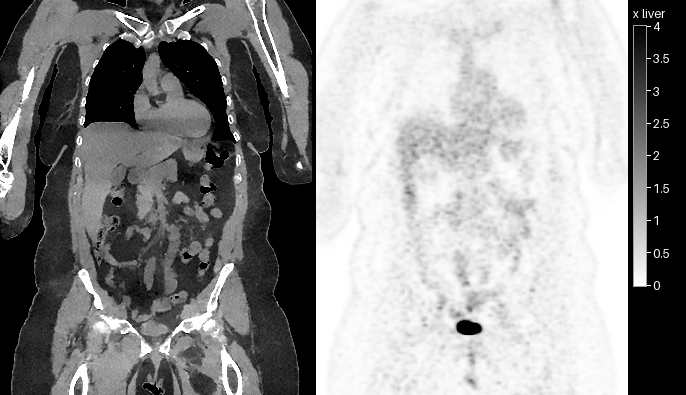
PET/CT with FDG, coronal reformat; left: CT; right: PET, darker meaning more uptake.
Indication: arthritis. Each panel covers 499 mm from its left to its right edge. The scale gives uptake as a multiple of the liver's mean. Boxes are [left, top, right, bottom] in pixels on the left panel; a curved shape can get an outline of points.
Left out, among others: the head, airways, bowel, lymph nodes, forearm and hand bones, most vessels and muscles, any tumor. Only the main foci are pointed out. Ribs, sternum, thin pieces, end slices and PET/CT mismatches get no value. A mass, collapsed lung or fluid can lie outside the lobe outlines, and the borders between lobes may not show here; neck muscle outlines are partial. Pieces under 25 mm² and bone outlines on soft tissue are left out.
The plane lies in the front part of the trunk.
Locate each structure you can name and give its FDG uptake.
| Structure | Location | Uptake |
|---|---|---|
| urinary bladder | [140, 321, 168, 335] | peak above 4 times the liver's mean, the top of the scale |
| gallbladder | [112, 165, 125, 183] | mean uptake 0.5 times the liver's |
| liver | [81, 120, 188, 235] | here 0.9 times the whole liver's mean |
| left lower lobe | [211, 116, 235, 140] | - |
| right middle lobe | [84, 84, 137, 124] | mean uptake 0.2 times the liver's |
| left upper lobe | [159, 39, 226, 121] | mean uptake 0.2 times the liver's |
| right upper lobe | [88, 39, 144, 91] | mean uptake 0.2 times the liver's |
| pancreas | [135, 157, 177, 204] | mean uptake 0.6 times the liver's |
| stomach | [182, 141, 205, 161] | mean uptake 0.8 times the liver's |
| myocardium | outline 182,99 199,101 209,111 211,121 205,134 199,136 186,135 176,124 174,107 | mean uptake 0.7 times the liver's |
| right atrium | [132, 87, 152, 124] | mean uptake 0.7 times the liver's |
| left ventricle | [183, 104, 206, 134] | mean uptake 0.8 times the liver's |
| right ventricle | [148, 86, 185, 135] | mean uptake 0.9 times the liver's |
| aorta | [142, 52, 160, 94] | mean uptake 0.8 times the liver's |
| left external iliac or femoral artery | [183, 304, 189, 308] | - |
| right external iliac or femoral artery | [119, 301, 125, 308] | - |
| left external iliac or femoral vein | [181, 309, 189, 318] | - |
| right external iliac or femoral vein | [120, 309, 126, 318] | - |
| pulmonary artery | [160, 72, 180, 88] | mean uptake 0.8 times the liver's |
| left gluteus medius | [227, 279, 246, 318] | mean uptake 0.2 times the liver's |
| right gluteus medius | [66, 305, 70, 308] | - |
| left gluteus minimus | [219, 277, 234, 321] | mean uptake 0.3 times the liver's |
| right gluteus minimus | [80, 286, 87, 306] | - |
| left iliopsoas | outline 216,275 218,275 217,283 213,286 203,310 194,313 190,310 192,297 199,294 204,289 204,286 and [216, 346, 219, 356] | mean uptake 0.2 times the liver's |
| right iliopsoas | [94, 285, 119, 315] and [89, 339, 99, 356] | mean uptake 0.3 times the liver's |
| left ilium, acetabulum and superior pubic ramus | outline 227,262 232,262 233,266 224,277 217,295 216,305 211,310 211,313 203,317 199,328 194,328 190,331 180,329 173,333 186,317 205,313 208,300 219,279 222,267 | mean uptake 0.5 times the liver's |
| left pubic bone | [159, 339, 169, 354] | - |
| right acetabulum and pubic bone | outline 100,314 104,314 107,316 111,316 112,317 120,317 121,319 125,319 126,321 128,321 129,324 132,326 132,328 137,332 137,334 141,336 141,338 144,343 147,346 150,347 150,350 147,351 146,353 140,355 140,336 136,334 134,331 124,331 123,333 121,333 120,331 110,328 107,323 107,321 102,316 100,316 | mean uptake 0.5 times the liver's |
| right ilium | outline 82,267 87,271 90,284 100,299 102,309 93,304 93,295 77,273 | mean uptake 0.4 times the liver's |
| left clavicle | outline 202,4 204,8 198,13 180,20 173,31 168,31 166,21 184,17 194,6 | mean uptake 0.4 times the liver's |
| right clavicle | [115, 10, 146, 35] | mean uptake 0.4 times the liver's |
| left femur | outline 210,317 213,317 218,322 220,326 219,335 221,341 225,345 228,353 237,364 240,374 242,375 242,391 240,392 240,394 227,394 224,388 224,384 222,383 222,342 216,336 210,335 202,328 204,322 | mean uptake 0.3 times the liver's |
| right femur | [68, 359, 87, 394] and [93, 320, 107, 331] | mean uptake 0.3 times the liver's |
| left humerus | outline 246,0 265,0 265,20 270,29 277,56 282,66 285,94 278,83 271,62 259,39 255,21 252,18 | mean uptake 0.3 times the liver's |
| right humerus | outline 35,59 36,69 34,70 29,91 20,109 8,165 6,166 13,178 11,183 10,181 2,181 0,180 0,170 2,169 0,139 2,131 14,114 21,98 26,74 | mean uptake 0.2 times the liver's |
| sternum | [143, 31, 153, 41] | - |
| right ribs | [119, 32, 126, 38] and [103, 44, 107, 49] and [93, 60, 97, 66] and [85, 76, 89, 85] and [82, 99, 84, 105] and [80, 117, 83, 124] and [77, 136, 81, 144] and [75, 157, 79, 165] | - |
| left ribs | [183, 31, 189, 39] and [200, 42, 207, 49] and [214, 59, 219, 65] and [221, 76, 225, 84] and [226, 96, 229, 105] and [228, 115, 231, 123] and [233, 132, 238, 140] and [236, 155, 239, 165] and [235, 174, 240, 180] | - |